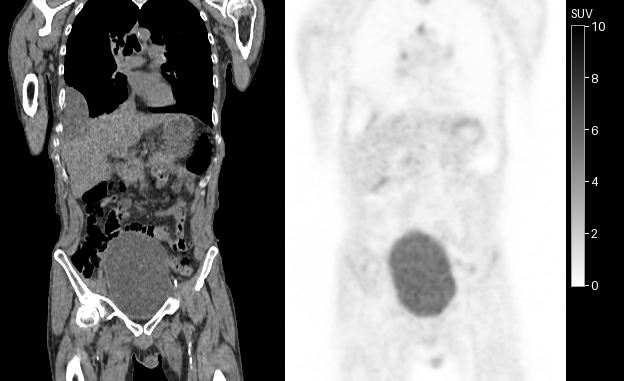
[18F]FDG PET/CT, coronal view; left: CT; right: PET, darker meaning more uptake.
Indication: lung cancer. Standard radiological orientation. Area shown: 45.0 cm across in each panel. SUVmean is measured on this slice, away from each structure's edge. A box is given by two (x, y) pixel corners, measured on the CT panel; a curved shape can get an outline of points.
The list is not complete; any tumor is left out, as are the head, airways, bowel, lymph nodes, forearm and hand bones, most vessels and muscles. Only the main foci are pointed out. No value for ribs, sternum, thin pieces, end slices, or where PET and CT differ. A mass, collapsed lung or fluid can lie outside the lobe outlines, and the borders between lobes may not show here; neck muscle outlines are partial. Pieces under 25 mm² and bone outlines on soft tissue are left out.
The plane lies in the middle of the trunk.
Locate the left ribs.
At (199, 11)-(205, 20) and (208, 34)-(212, 44) and (212, 54)-(216, 63) and (212, 75)-(216, 87) and (212, 109)-(216, 125) and (215, 135)-(220, 142) and (205, 176)-(209, 181).
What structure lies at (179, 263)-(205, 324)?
Left iliopsoas, SUVmean about 0.9.
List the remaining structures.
Left femur: (213, 368)-(224, 380)
Urinary bladder: (103, 233)-(169, 318); peak SUV 6.2 in this picture
Left lower lobe: (149, 92)-(212, 127); SUVmean about 0.3
Left atrium: (128, 71)-(160, 98); SUVmean about 0.8
Pancreas: (119, 158)-(142, 183) and (149, 152)-(174, 162); SUVmean about 1.5
Inferior vena cava: (119, 98)-(136, 117); SUVmean about 1.0
Right external iliac vein: (102, 283)-(106, 294)
Liver: (62, 111)-(171, 198); SUVmean about 1.6
Right iliac artery: (102, 276)-(107, 281)
Left hip bone: outline (169, 297) (179, 298) (178, 307) (173, 312) (165, 312) (152, 328) (150, 335) (147, 335) (144, 333) (146, 323) (159, 311); SUVmean about 1.4
Left humerus: (226, 0)-(255, 59); SUVmean about 0.5
Right upper lobe: (64, 0)-(137, 80); SUVmean about 0.3
Right middle lobe: (65, 68)-(126, 110); SUVmean about 0.4
Right humerus: (23, 73)-(37, 115); SUVmean about 0.8
Vertebra: (132, 0)-(145, 8)
Left upper lobe: (138, 0)-(212, 100); SUVmean about 0.2
Left external iliac or femoral vein: (173, 285)-(179, 294)
Aorta: (137, 28)-(150, 38); SUVmean about 1.2
Left ilium: outline (210, 246) (214, 246) (216, 252) (211, 259) (211, 266) (207, 275) (201, 286) (196, 290) (194, 287) (202, 271); SUVmean about 1.7
Right gluteus minimus: (59, 265)-(71, 318); SUVmean about 0.9
Portal and splenic vein: (111, 150)-(131, 157)
Left scapula: (206, 0)-(227, 16); SUVmean about 0.7
Left iliac artery: (174, 280)-(178, 286)
Right scapula: outline (33, 0) (45, 0) (45, 3) (51, 9) (61, 6) (69, 0) (73, 1) (70, 1) (54, 13) (51, 17) (49, 33) (47, 35) (39, 35) (39, 30) (46, 21) (43, 13) (36, 7); SUVmean about 0.9
Right iliopsoas: (76, 270)-(101, 294) and (81, 330)-(91, 344); SUVmean about 1.1
Right femur: (76, 304)-(98, 327) and (66, 351)-(83, 380); SUVmean about 0.6
Left ventricle: (149, 86)-(168, 102); SUVmean about 0.8
Right ilium, acetabulum and pubic bone: outline (55, 250) (63, 251) (68, 264) (73, 268) (80, 281) (89, 289) (90, 293) (108, 298) (129, 321) (139, 325) (141, 333) (135, 335) (120, 316) (102, 318) (98, 309) (81, 303) (72, 283) (69, 281) (66, 270) (54, 256); SUVmean about 1.2
Right ribs: (74, 4)-(82, 14) and (65, 24)-(71, 35) and (60, 45)-(65, 53) and (60, 64)-(63, 74) and (60, 88)-(63, 108) and (57, 124)-(61, 130) and (54, 139)-(58, 145) and (55, 156)-(58, 160) and (62, 169)-(66, 179)
Myocardium: (146, 83)-(176, 108)
Right gluteus medius: (51, 274)-(61, 322); SUVmean about 1.1
Right lower lobe: (94, 103)-(118, 117)
Left gluteus minimus: (210, 261)-(216, 273) and (210, 280)-(212, 286)
Pulmonary artery: (121, 56)-(142, 68) and (149, 47)-(161, 57); SUVmean about 1.2
Stomach: (163, 114)-(193, 157); SUVmean about 1.7
A focus of increased uptake lies in the chest, near the midline, next to the right upper lobe and the aorta, at (133, 26)-(137, 33); peak SUV 3.6 in this picture. Focal uptake in the chest, right of the midline, at (117, 53)-(120, 57): peak SUV 2.9 in this picture.